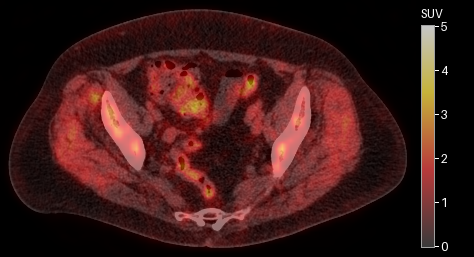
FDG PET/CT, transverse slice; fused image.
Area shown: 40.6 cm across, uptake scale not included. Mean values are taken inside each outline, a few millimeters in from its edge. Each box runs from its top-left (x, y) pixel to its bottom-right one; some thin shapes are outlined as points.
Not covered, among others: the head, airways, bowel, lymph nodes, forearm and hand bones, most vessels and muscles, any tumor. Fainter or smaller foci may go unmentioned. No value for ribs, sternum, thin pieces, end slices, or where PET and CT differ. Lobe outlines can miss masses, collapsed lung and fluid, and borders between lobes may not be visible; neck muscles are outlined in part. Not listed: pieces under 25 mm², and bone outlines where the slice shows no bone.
Pelvic level.
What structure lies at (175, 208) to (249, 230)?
Sacrum, SUVmean 0.9.
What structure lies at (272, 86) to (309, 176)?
Left ilium, SUVmean 1.7.
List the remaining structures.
Right gluteus maximus: outline (67, 165) (94, 169) (104, 177) (152, 198) (174, 219) (162, 221) (137, 208) (110, 201) (73, 176); SUVmean 1.0
Right gluteus minimus: outline (91, 88) (97, 92) (101, 125) (114, 141) (120, 156) (111, 153) (91, 133) (85, 120) (85, 92); SUVmean 1.3
Left gluteus maximus: outline (338, 165) (348, 165) (348, 173) (314, 201) (269, 221) (250, 219) (256, 209) (275, 202) (324, 169); SUVmean 1.1
Right hip bone: (102, 91) to (144, 170); SUVmean 1.9
Left gluteus minimus: (302, 85) to (328, 150); SUVmean 1.0
Right gluteus medius: (55, 94) to (127, 179); SUVmean 1.6
Left iliopsoas: (259, 74) to (303, 137); SUVmean 1.1
Left gluteus medius: (292, 85) to (358, 180); SUVmean 1.5
Left external iliac vein: (250, 118) to (260, 134)
Right external iliac vein: (152, 109) to (161, 120)
Right iliopsoas: outline (104, 75) (114, 78) (146, 109) (151, 118) (146, 131) (138, 133) (128, 125) (115, 98) (105, 87); SUVmean 0.9
Right external iliac artery: (145, 101) to (152, 108)